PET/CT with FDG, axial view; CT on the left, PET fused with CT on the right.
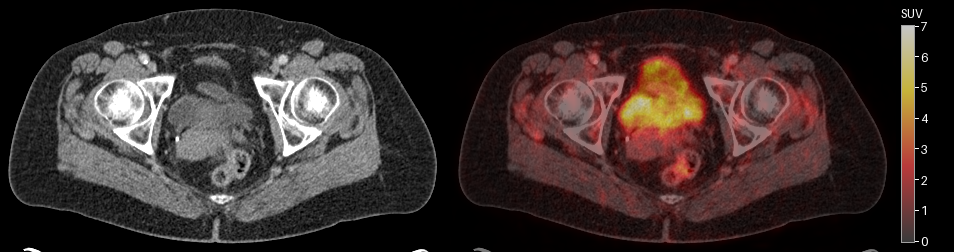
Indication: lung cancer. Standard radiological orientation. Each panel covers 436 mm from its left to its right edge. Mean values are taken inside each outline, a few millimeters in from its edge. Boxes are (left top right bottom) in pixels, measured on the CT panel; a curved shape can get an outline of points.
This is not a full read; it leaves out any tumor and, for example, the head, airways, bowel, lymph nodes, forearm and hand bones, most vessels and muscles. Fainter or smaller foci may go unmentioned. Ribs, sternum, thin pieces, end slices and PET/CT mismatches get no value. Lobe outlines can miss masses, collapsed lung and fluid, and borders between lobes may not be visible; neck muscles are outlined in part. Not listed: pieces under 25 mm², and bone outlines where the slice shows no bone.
Pelvis.
| Structure | Location | Uptake |
|---|---|---|
| urinary bladder | (168 93 252 126) and (220 62 227 67) | peak SUV 6.7 in this picture |
| left femoral artery | (278 55 288 63) | - |
| right femoral artery | (139 53 148 63) | - |
| left femoral vein | (270 59 279 72) | - |
| right femoral vein | (147 61 157 71) | - |
| left gluteus maximus | outline 369,130 376,136 377,160 365,174 341,181 265,217 244,220 236,212 247,196 267,182 354,141 | SUVmean 0.7 |
| right gluteus maximus | outline 64,135 142,165 183,187 197,199 199,211 189,217 176,214 150,205 122,189 66,171 59,160 | SUVmean 0.7 |
| left gluteus medius | (347 119 363 137) | - |
| right gluteus medius | (67 110 75 131) | - |
| right gluteus minimus | (75 110 86 123) | - |
| left iliopsoas | (284 55 317 78) | SUVmean 1.0 |
| right iliopsoas | (115 55 142 75) | SUVmean 0.9 |
| left hip bone around the acetabulum | outline 253,76 291,81 291,88 283,101 283,112 295,121 299,119 320,130 320,134 291,154 284,155 280,124 269,102 256,89 | SUVmean 1.0 |
| right hip bone around the acetabulum | outline 156,76 174,76 174,81 171,92 163,99 155,115 149,139 152,152 147,154 113,130 147,114 150,99 136,85 143,79 | SUVmean 1.0 |
| coccyx or lowest sacrum | (210 195 231 203) | - |
| left femur | (291 77 340 126) | SUVmean 0.6 |
| right femur | (93 79 144 127) | SUVmean 0.7 |
Increased uptake in or close to the urinary bladder lies at (172 80 250 129), (194 61 212 76) and (218 71 224 77); highest among them: peak SUV 6.7 in this picture.